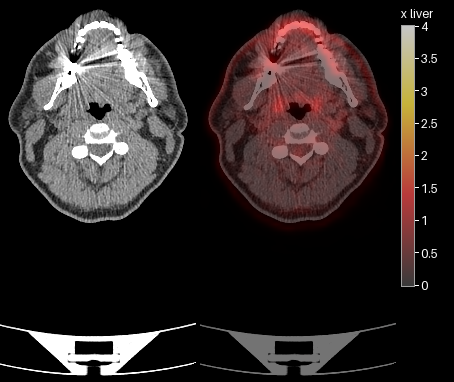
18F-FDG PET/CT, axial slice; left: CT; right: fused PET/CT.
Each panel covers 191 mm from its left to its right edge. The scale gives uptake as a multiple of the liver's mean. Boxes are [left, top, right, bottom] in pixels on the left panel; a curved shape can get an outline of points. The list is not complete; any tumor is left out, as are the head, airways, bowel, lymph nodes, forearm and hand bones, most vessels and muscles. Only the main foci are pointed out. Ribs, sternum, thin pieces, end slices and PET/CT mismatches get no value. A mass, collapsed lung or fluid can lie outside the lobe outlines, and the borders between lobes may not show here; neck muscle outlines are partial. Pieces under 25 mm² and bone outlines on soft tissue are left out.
Level of the upper cervical spine.
Structures:
- Cervical vertebrae (parts of two levels): [90, 124, 108, 132] and [84, 132, 115, 142] and [113, 143, 128, 152] and [72, 146, 86, 157] and [92, 152, 111, 163]
There is a focus of increased uptake at the level of the upper neck, over 4 cm in front of the spine, near the midline (peak uptake 1.5 times the liver's mean), at [79, 22, 112, 33].